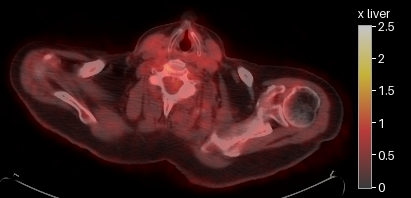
18F-FDG PET/CT, transverse slice; PET fused with CT.
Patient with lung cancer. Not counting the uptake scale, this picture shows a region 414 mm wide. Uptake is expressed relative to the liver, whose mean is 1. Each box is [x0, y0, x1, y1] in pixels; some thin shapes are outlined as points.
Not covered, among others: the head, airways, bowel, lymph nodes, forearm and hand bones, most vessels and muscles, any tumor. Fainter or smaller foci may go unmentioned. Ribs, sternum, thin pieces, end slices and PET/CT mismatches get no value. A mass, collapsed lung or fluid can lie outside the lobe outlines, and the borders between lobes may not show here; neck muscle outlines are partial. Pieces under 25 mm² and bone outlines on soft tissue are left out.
The slice passes through the middle of the neck.
[{"structure": "left deep back muscles (part)", "location": "[171, 106, 192, 131]", "uptake": "mean uptake 0.5 times the liver's"}, {"structure": "right deep back muscles (part)", "location": "[143, 94, 160, 122]", "uptake": "mean uptake 0.4 times the liver's"}, {"structure": "left clavicle", "location": "[239, 69, 252, 86]"}, {"structure": "right clavicle", "location": "[75, 61, 101, 76]"}, {"structure": "left humerus", "location": "[282, 87, 319, 127]", "uptake": "mean uptake 0.2 times the liver's"}, {"structure": "left scapula", "location": "outline 272,86 283,87 271,100 281,105 287,124 268,117 266,121 272,129 271,132 246,141 236,155 227,154 210,141 214,130 221,135 252,120 257,115 258,103", "uptake": "mean uptake 0.6 times the liver's"}, {"structure": "right scapula", "location": "outline 57,91 65,91 70,94 83,105 94,119 83,120 73,105 54,93 and [41, 55, 55, 77]"}, {"structure": "cervical vertebrae (parts of three levels)", "location": "[167, 60, 184, 67] and [150, 65, 197, 86] and outline 161,83 169,95 175,95 182,87 187,86 193,86 194,91 190,95 178,99 165,115"}]